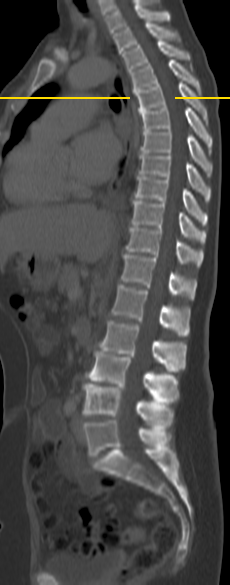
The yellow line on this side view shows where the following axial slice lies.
The line crosses the T5 vertebral body.
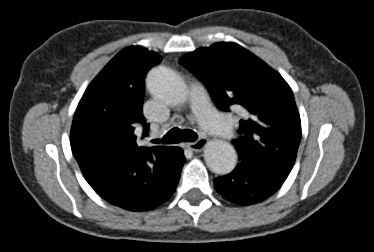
Transverse CT slice, soft-tissue window.
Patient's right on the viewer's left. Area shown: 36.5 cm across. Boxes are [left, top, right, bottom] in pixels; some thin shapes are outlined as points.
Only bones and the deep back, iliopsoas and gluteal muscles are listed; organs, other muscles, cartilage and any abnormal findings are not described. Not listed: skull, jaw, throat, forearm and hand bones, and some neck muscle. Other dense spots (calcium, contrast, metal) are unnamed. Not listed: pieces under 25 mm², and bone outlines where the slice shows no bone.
[{"structure": "T5", "location": "[180, 160, 209, 193] and [178, 202, 211, 221]"}, {"structure": "left rib 2", "location": "[218, 34, 245, 47]"}, {"structure": "left rib 3", "location": "[280, 69, 297, 91]"}, {"structure": "left rib 4", "location": "[300, 108, 306, 136]"}, {"structure": "left rib 5", "location": "[278, 163, 297, 196]"}, {"structure": "left rib 6", "location": "[209, 191, 219, 203]"}, {"structure": "right rib 3", "location": "[69, 83, 86, 114]"}, {"structure": "right rib 4", "location": "[63, 134, 71, 161]"}, {"structure": "right rib 5", "location": "[76, 174, 105, 207]"}, {"structure": "right rib 6", "location": "[169, 189, 181, 206]"}, {"structure": "sternum", "location": "[165, 36, 193, 51]"}, {"structure": "left scapula", "location": "outline 324,124 329,124 331,128 322,141 321,159 306,189 305,196 302,197 303,188 312,176 320,155 318,137"}, {"structure": "right scapula", "location": "outline 49,144 54,145 57,150 60,180 72,196 79,215 74,212 72,201 57,178 56,162 46,150 46,146"}, {"structure": "left paraspinal muscles", "location": "[201, 208, 231, 225]"}, {"structure": "right paraspinal muscles", "location": "[160, 209, 191, 225]"}]